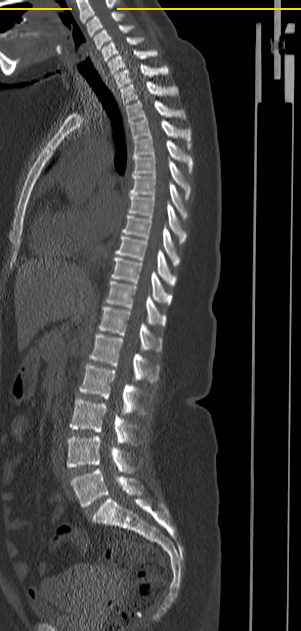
The yellow line on this side view shows where the following axial slice lies.
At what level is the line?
Level: C2.
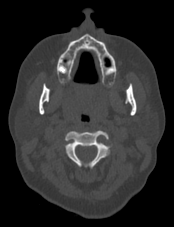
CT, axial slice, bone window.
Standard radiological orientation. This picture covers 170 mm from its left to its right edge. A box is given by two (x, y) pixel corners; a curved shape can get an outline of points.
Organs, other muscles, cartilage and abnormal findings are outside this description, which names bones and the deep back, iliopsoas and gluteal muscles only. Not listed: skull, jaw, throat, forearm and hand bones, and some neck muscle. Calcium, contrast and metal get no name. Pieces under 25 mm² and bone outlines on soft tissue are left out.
C2 vertebra: (65, 130)-(107, 168).